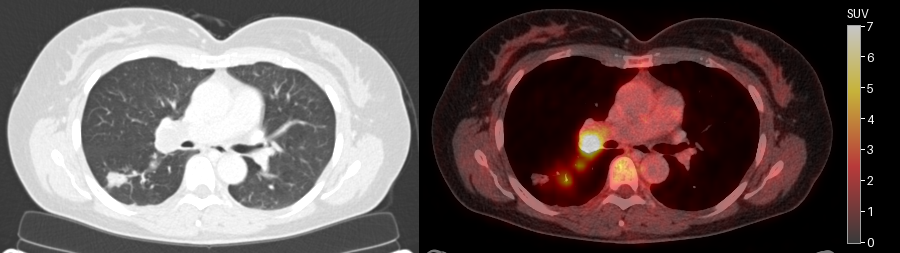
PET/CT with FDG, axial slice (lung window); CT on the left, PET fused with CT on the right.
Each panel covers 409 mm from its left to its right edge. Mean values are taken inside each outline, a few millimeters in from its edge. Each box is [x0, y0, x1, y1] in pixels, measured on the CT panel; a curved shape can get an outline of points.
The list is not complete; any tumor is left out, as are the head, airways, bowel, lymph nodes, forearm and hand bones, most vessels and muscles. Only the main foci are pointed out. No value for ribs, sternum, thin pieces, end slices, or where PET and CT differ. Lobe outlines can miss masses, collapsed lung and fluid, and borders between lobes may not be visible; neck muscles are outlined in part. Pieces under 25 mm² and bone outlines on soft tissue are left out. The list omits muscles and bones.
Chest.
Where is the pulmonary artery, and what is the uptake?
At [186, 88, 259, 141] and [258, 153, 267, 161]; SUVmean 2.0.
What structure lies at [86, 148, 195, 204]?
Right lower lobe, SUVmean 0.9.
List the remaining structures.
Right upper lobe: [81, 56, 214, 156]; SUVmean 0.4
Aorta: [194, 81, 230, 115] and [217, 154, 245, 183]; SUVmean 1.9
Left lower lobe: [228, 157, 314, 209]; SUVmean 0.6
Left upper lobe: [226, 62, 334, 180]; SUVmean 0.5
There is a focus of increased uptake in the right lung field, in or next to the right lower lobe (peak above SUV 7, the top of the scale), at [156, 130, 180, 158]. Focal uptake in the right lung field, in or next to the right lower lobe, at [153, 162, 160, 168]: peak SUV 4.7 in this picture. There is a focus of increased uptake in the right lung field, in or next to the right lower lobe (peak SUV 4.7 in this picture), at [139, 176, 147, 184].